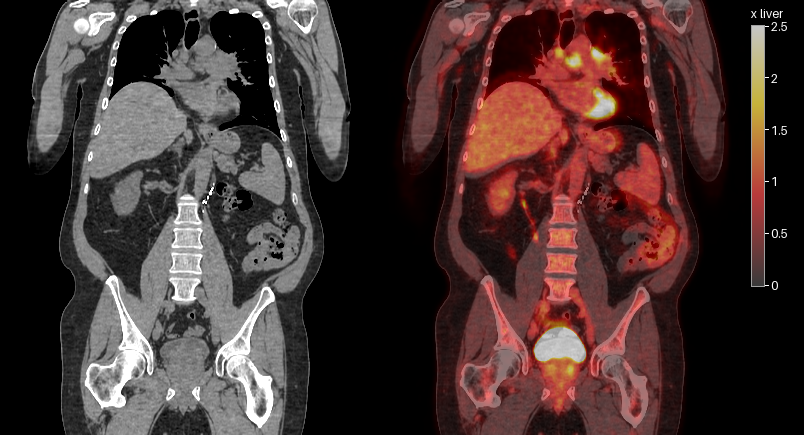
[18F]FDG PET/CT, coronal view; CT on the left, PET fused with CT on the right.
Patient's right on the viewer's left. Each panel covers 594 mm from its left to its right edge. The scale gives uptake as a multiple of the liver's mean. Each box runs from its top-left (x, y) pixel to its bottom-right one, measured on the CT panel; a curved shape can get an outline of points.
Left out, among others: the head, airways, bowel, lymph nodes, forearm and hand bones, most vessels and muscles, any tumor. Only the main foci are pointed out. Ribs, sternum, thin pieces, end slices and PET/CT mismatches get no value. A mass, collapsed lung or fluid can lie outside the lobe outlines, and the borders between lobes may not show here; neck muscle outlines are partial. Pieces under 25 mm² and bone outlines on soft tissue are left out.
The plane lies in the middle of the trunk.
Right adrenal gland: (168, 141) to (183, 160). Urinary bladder (160, 338) to (208, 362): peak over 2.5 x liver, where the scale ends. Right kidney: (114, 173) to (141, 214). The liver is at (90, 83) to (192, 179), mean uptake on this slice 1.1 times the whole liver's mean. Left lower lobe, (220, 103) to (279, 137), mean uptake 0.3 times the liver's. Right lower lobe at (163, 88) to (173, 96) and (110, 91) to (117, 99). Right middle lobe, (111, 69) to (165, 91), mean uptake 0.5 times the liver's. The left upper lobe is at (211, 13) to (273, 112), mean uptake 0.3 times the liver's. Right upper lobe, (115, 12) to (183, 71), mean uptake 0.2 times the liver's. The pancreas is at (216, 157) to (236, 173), mean uptake 0.5 times the liver's. The spleen is at (239, 144) to (284, 206), mean uptake 0.8 times the liver's. The stomach is at (209, 132) to (239, 154), mean uptake 0.9 times the liver's. The myocardium is at (221, 92) to (237, 115), over 2.5 x liver, where the scale ends. Left atrium, (180, 82) to (220, 115), mean uptake 0.9 times the liver's. The aorta is at (193, 158) to (210, 200) and (194, 41) to (214, 56), mean uptake 0.8 times the liver's. The right iliac artery is at (156, 321) to (160, 329) and (158, 305) to (162, 312). Left iliac vein outline (195, 287) (202, 287) (214, 313) (218, 328) (218, 342) (216, 343) (212, 340) (212, 324) (209, 312) (198, 301) (194, 293): mean uptake 0.9 times the liver's. Right iliac vein: (153, 328) to (160, 339) and (162, 297) to (169, 307). The portal and splenic vein is at (215, 157) to (221, 162). Pulmonary artery (205, 56) to (225, 72) and (168, 64) to (192, 78) and (196, 63) to (200, 68): mean uptake 0.9 times the liver's. Left gluteus medius, (264, 303) to (281, 365), mean uptake 0.3 times the liver's. The right gluteus medius is at (88, 287) to (111, 362), mean uptake 0.3 times the liver's. The left gluteus minimus is at (252, 313) to (267, 367), mean uptake 0.3 times the liver's. The right gluteus minimus is at outline (112, 302) (115, 303) (120, 316) (119, 342) (114, 352) (107, 359) (98, 362) (106, 352) (109, 343) (109, 335) (112, 329) (110, 315), mean uptake 0.3 times the liver's. Left iliopsoas, outline (204, 217) (206, 217) (208, 225) (212, 228) (214, 238) (220, 246) (220, 251) (230, 275) (232, 307) (234, 309) (239, 308) (256, 290) (260, 290) (260, 296) (254, 310) (243, 321) (232, 339) (226, 342) (222, 340) (215, 313) (203, 286) (203, 255) (205, 248) (202, 237) (203, 230) (207, 225), mean uptake 0.3 times the liver's. The right iliopsoas is at (120, 223) to (172, 336), mean uptake 0.3 times the liver's. The left ilium and acetabulum are at outline (263, 287) (269, 287) (272, 291) (273, 301) (265, 305) (255, 318) (249, 335) (249, 352) (246, 355) (233, 356) (229, 362) (225, 361) (223, 363) (223, 374) (217, 375) (215, 371) (217, 353) (224, 344) (229, 343) (242, 329) (248, 316) (255, 310), mean uptake 0.6 times the liver's. Left pubic bone at (192, 387) to (200, 400). The right ilium and acetabulum are at outline (110, 275) (116, 277) (120, 299) (124, 303) (137, 330) (143, 335) (152, 350) (153, 370) (150, 374) (147, 371) (147, 363) (140, 356) (121, 352) (120, 346) (124, 334) (121, 329) (121, 316) (115, 297) (106, 283), mean uptake 0.6 times the liver's. Right pubic bone at (167, 388) to (174, 399). Left femur (227, 354) to (273, 427): mean uptake 0.4 times the liver's. The right femur is at (85, 350) to (144, 408), mean uptake 0.4 times the liver's. Left humerus (287, 0) to (317, 34): mean uptake 0.2 times the liver's. The right humerus is at (74, 18) to (88, 33). Left scapula, (267, 0) to (288, 8), mean uptake 0.4 times the liver's. Right scapula (87, 12) to (114, 36) and (71, 0) to (88, 8): mean uptake 0.4 times the liver's. Vertebrae (parts of six levels) (190, 0) to (196, 3) and (185, 195) to (192, 198) and (174, 204) to (201, 223) and (173, 228) to (202, 248) and (169, 253) to (202, 273) and (169, 278) to (200, 299): mean uptake 1.0 times the liver's. Right ribs at (150, 10) to (156, 14) and (127, 16) to (135, 21) and (119, 26) to (126, 33) and (114, 41) to (118, 49) and (110, 57) to (115, 66) and (108, 78) to (113, 85) and (102, 98) to (107, 109) and (95, 124) to (99, 134) and (88, 152) to (91, 160) and (85, 183) to (87, 192). The left ribs are at (229, 9) to (238, 14) and (253, 12) to (261, 17) and (263, 22) to (269, 28) and (265, 37) to (271, 44) and (267, 54) to (271, 62) and (269, 76) to (273, 87) and (274, 101) to (279, 112) and (280, 130) to (285, 141) and (287, 158) to (290, 166) and (293, 193) to (297, 204).
Increased uptake in or close to the urinary bladder lies at (159, 327) to (210, 361); peak over 2.5 x liver, where the scale ends. The bladder's area of uptake on PET is larger than its outline on the CT.
There is a focus of increased uptake in the chest, left of the midline, next to the left upper lobe and the pulmonary artery (peak over 2.5 x liver, where the scale ends), at (215, 47) to (233, 61). Focal uptake in the chest, near the midline, next to the aorta and the pulmonary artery, at (190, 56) to (204, 65): peak over 2.5 x liver, where the scale ends. A focus of increased uptake lies in the chest, near the midline, at (180, 48) to (188, 56); peak uptake 1.8 times the liver's mean.